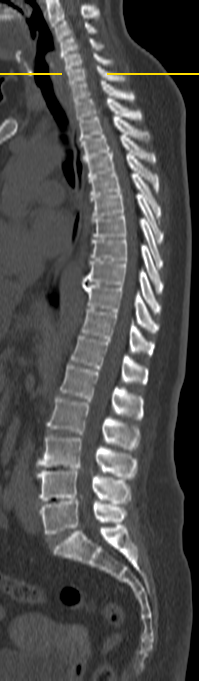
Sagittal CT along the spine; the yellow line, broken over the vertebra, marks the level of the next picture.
The line runs through the body of C6.
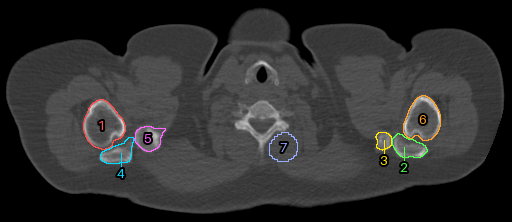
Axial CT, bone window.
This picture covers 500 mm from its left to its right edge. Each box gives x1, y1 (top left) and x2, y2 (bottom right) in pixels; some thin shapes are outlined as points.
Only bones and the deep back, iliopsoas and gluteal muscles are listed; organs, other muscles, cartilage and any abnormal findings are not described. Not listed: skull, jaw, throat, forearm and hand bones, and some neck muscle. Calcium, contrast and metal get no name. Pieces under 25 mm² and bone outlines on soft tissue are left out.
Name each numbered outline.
1: right humerus
2: left scapula
3: left clavicle
4: right scapula
5: right clavicle
6: left humerus
7: left deep back muscles (part)
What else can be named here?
C6 vertebra: outline 260,100 270,103 277,111 293,112 290,116 279,112 278,117 288,127 275,130 263,143 262,151 260,142 250,131 235,127 244,120 232,113 240,110 238,103 251,106
Right deep back muscles (part): x1=224 y1=132 x2=253 y2=161